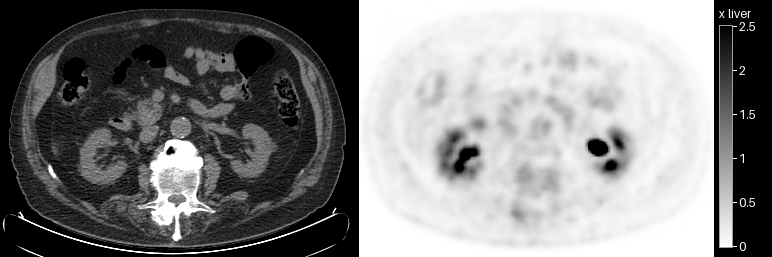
[18F]FDG PET/CT, transverse slice; left: CT; right: PET, darker meaning more uptake.
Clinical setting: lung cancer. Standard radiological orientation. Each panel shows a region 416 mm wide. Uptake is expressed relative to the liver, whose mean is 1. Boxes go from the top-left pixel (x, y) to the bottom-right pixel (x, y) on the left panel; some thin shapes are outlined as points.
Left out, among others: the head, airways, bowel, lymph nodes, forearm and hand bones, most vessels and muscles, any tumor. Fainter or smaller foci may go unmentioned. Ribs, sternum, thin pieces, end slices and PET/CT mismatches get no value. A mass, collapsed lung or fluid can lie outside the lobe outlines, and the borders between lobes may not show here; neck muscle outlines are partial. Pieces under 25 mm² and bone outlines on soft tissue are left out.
Abdominal level.
Structures:
Left kidney: (230, 124) to (275, 176); mean uptake 1.6 times the liver's
Right kidney: (80, 127) to (127, 183); mean uptake 1.4 times the liver's
Liver: (52, 147) to (56, 152)
Pancreas: (133, 99) to (161, 125); mean uptake 0.6 times the liver's
Aorta: (170, 117) to (191, 137); mean uptake 0.7 times the liver's
Inferior vena cava: (139, 125) to (158, 142); mean uptake 0.6 times the liver's
Left deep back muscles: (184, 210) to (225, 240); mean uptake 0.2 times the liver's
Right deep back muscles: (124, 210) to (170, 238); mean uptake 0.3 times the liver's
Left psoas: (205, 156) to (217, 193); mean uptake 0.3 times the liver's
Right psoas: (138, 167) to (148, 191)
Vertebrae (parts of two levels): outline (181, 153) (187, 153) (191, 159) (198, 160) (199, 179) (195, 198) (213, 212) (199, 209) (188, 213) (182, 209) (177, 216) (179, 238) (174, 239) (175, 216) (169, 207) (164, 210) (163, 216) (159, 215) (163, 219) (163, 223) (159, 223) (152, 218) (153, 208) (139, 206) (153, 202) (159, 195) (154, 177) (161, 158) and (164, 209) to (172, 224); mean uptake 0.7 times the liver's
Right rib: (48, 166) to (56, 178)
On PET there is increased uptake at (229, 139) to (248, 155), (246, 160) to (258, 170) and (255, 138) to (263, 148), in or next to the left kidney (highest among them: peak above 2.5 times the liver's mean, the top of the scale). Increased uptake in or close to the right kidney lies at (95, 148) to (118, 172); peak above 2.5 times the liver's mean, the top of the scale.